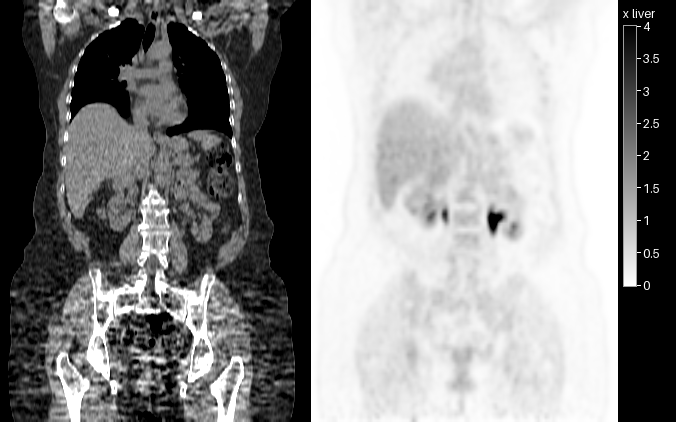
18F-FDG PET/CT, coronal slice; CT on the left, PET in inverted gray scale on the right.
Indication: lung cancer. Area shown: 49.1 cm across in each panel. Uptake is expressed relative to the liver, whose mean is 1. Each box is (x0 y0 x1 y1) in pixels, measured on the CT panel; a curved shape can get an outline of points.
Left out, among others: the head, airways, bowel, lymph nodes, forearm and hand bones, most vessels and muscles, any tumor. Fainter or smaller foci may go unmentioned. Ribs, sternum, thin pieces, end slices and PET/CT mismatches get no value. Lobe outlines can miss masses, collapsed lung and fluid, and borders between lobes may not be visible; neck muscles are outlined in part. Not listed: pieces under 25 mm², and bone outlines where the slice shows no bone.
The plane lies in the middle of the trunk.
| Structure | Location | Uptake |
|---|---|---|
| left adrenal | (172 188 175 196) | - |
| left kidney | (191 216 211 243) | about 1.3 x liver |
| right kidney | (107 191 130 230) and (127 184 137 196) | about 1.4 x liver |
| liver | (65 103 154 218) | mean uptake on this slice 1.0 times the whole liver's mean |
| lower lobe of the left lung | (167 91 231 137) | about 0.1 x liver |
| lower lobe of the right lung | (70 81 129 118) | about 0.3 x liver |
| middle lobe of the right lung | outline 75,75 115,75 115,81 124,81 124,90 127,96 122,96 113,87 110,87 106,80 81,80 80,83 75,83 | - |
| upper lobe of the left lung | (168 22 227 108) | about 0.2 x liver |
| upper lobe of the right lung | (75 19 143 74) | about 0.2 x liver |
| pancreas | (175 156 193 165) | about 0.7 x liver |
| spleen | (188 131 220 149) | about 0.5 x liver |
| stomach with its contents | (171 138 187 155) | about 0.7 x liver |
| heart muscle | (165 100 184 124) | - |
| left atrium | (139 84 173 118) | about 0.8 x liver |
| right atrium | (133 100 146 118) | about 0.7 x liver |
| left ventricle | (169 109 174 118) | - |
| aorta | (154 147 170 183) and (150 44 171 58) | about 0.8 x liver |
| IVC | (133 116 148 140) and (134 153 148 177) | about 0.8 x liver |
| pulmonary artery | (123 63 170 77) | about 0.7 x liver |
| right gluteus maximus | (48 325 62 352) | about 0.5 x liver |
| left gluteus medius | (209 281 247 355) | about 0.3 x liver |
| right gluteus medius | (58 275 90 352) | about 0.4 x liver |
| left gluteus minimus | (211 338 215 346) | - |
| left psoas muscle | (170 222 186 271) | about 0.4 x liver |
| right psoas muscle | (120 222 137 262) | about 0.4 x liver |
| left iliac bone, acetabulum and ischium | (180 275 214 396) | about 0.6 x liver |
| right iliac bone and acetabulum | (87 269 113 380) | about 0.7 x liver |
| right ischiopubic ramus and ischium | (110 381 117 393) | - |
| sacrum | (114 284 159 315) and (157 288 186 321) | about 0.7 x liver |
| left clavicle | (193 13 200 18) | - |
| right clavicle | (109 9 117 15) | - |
| left femur | (211 356 243 421) | about 0.4 x liver |
| right femur | (56 353 88 421) | about 0.5 x liver |
| right humerus | (53 0 74 24) | about 0.4 x liver |
| vertebrae (parts of five levels) | (144 188 164 202) and (138 209 168 227) and (141 231 170 252) and (137 253 147 265) and (158 253 167 268) and (125 269 146 283) and (155 269 175 287) | about 0.9 x liver |
| right ribs | (110 22 119 27) and (91 34 96 40) and (79 50 83 55) and (73 66 76 71) and (70 81 73 87) and (67 94 70 102) and (67 113 70 121) and (64 131 67 140) and (62 156 64 165) and (61 184 63 193) | - |
| left ribs | (188 28 196 37) and (208 44 214 49) and (221 63 225 68) and (226 75 230 80) and (228 88 232 93) and (230 100 233 108) and (229 116 233 124) and (232 138 235 146) and (236 163 239 171) and (238 194 241 202) | - |
On PET there is increased uptake at (201 225 203 227), in or next to the left kidney (up to 2.3 x liver). On PET there is increased uptake at (116 213 123 221) and (131 209 136 221), in or next to the right kidney (brightest of these: up to 3.4 x liver).
There is increased uptake at (177 209 193 233) (peak above the display maximum of 4 x liver).